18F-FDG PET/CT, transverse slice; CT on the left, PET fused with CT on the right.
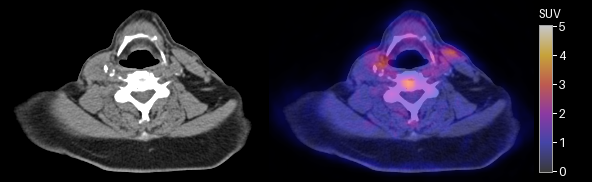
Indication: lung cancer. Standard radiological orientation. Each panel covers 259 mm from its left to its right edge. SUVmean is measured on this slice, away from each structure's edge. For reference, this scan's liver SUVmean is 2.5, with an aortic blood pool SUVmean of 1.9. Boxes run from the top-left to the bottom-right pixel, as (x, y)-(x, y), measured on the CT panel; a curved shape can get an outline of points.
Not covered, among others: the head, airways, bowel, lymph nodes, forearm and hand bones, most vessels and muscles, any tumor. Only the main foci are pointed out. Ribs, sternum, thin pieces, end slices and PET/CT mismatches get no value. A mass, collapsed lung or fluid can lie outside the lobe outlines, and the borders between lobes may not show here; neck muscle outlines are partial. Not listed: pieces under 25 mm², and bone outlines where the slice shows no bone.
The slice passes through the middle of the neck.
Cervical vertebrae (parts of two levels), (134, 71)-(147, 77) and outline (162, 73) (164, 75) (156, 82) (163, 84) (169, 80) (165, 86) (168, 94) (157, 97) (148, 109) (148, 119) (139, 122) (143, 114) (136, 104) (116, 99) (120, 89) (115, 84) (128, 88) (128, 82) (118, 75) (127, 78) (133, 74) (131, 76) (142, 83) (145, 77) (151, 74) (157, 77), SUVmean about 1.9.